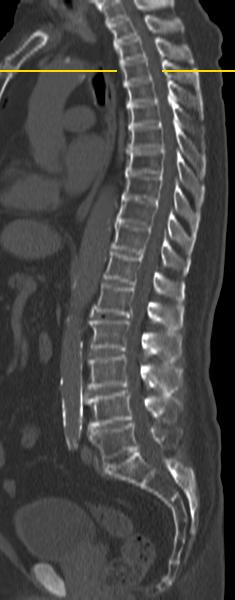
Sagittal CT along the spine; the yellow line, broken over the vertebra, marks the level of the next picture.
The line runs through the body of T4.
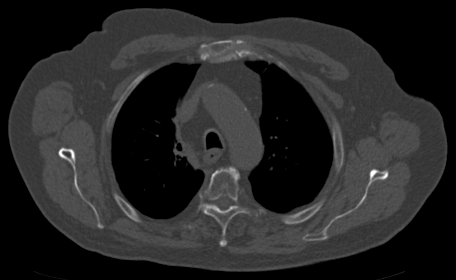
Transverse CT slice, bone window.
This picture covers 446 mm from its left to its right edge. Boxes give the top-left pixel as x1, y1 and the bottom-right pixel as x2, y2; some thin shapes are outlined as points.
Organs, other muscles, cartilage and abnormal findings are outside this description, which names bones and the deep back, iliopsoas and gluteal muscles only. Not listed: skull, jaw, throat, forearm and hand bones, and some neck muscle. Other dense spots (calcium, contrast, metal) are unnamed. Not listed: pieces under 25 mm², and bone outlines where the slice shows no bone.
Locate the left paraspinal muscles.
At x1=231 y1=217 x2=263 y2=240.
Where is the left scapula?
Outline 372,169 385,170 388,175 383,180 374,181 363,201 328,227 325,238 304,239 306,234 319,233 333,218 356,206 365,192.
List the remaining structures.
Sternum: x1=207 y1=40 x2=238 y2=61
Right rib 3: outline 146,71 148,71 134,86 133,90 126,95 113,122 107,127 107,120 124,92 130,84
Left rib 3: x1=334 y1=123 x2=342 y2=173
T4: x1=206 y1=168 x2=239 y2=202 and outline 212,205 221,211 239,205 253,209 257,216 254,219 246,213 234,214 226,223 223,234 225,244 221,245 223,228 213,216 204,213 204,209
Right rib 4: x1=115 y1=194 x2=140 y2=222
Right scapula: outline 62,147 74,151 77,185 83,197 94,207 102,228 97,225 92,208 81,197 74,185 74,171 71,164 58,155
Left rib 2: x1=278 y1=61 x2=291 y2=73
Left rib 4: outline 320,201 322,201 322,204 307,219 293,224 286,224 282,219 284,215 297,214 304,209 311,208
Right paraspinal muscles: x1=183 y1=218 x2=219 y2=242